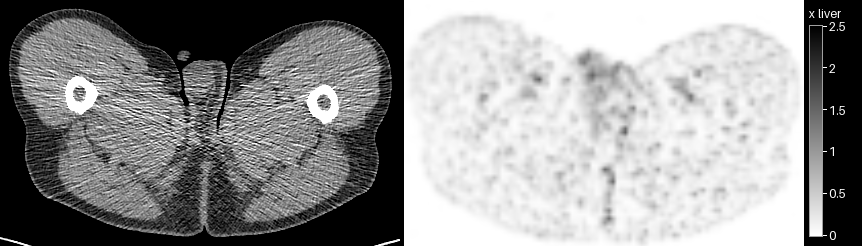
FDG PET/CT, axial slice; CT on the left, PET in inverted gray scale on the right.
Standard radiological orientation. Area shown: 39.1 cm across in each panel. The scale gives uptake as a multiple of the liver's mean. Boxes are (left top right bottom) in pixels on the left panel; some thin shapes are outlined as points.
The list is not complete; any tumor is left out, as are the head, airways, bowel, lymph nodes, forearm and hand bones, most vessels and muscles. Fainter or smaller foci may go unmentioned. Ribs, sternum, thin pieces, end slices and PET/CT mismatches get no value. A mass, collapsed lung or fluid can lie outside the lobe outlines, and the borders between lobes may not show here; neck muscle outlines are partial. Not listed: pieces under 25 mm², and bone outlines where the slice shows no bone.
Level of the upper thighs, below the pelvic bones.
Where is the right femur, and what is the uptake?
At (65 76 97 114); mean uptake 0.4 times the liver's.
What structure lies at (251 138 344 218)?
Left gluteus maximus, mean uptake 0.2 times the liver's.
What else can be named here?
Left femur: (307 84 338 123); mean uptake 0.3 times the liver's
Right gluteus maximus: (62 138 155 215); mean uptake 0.2 times the liver's